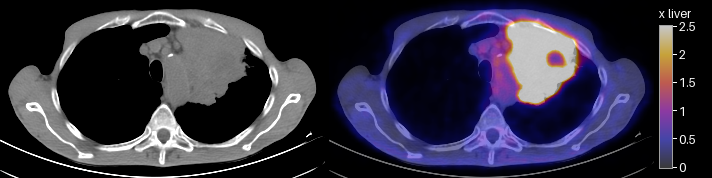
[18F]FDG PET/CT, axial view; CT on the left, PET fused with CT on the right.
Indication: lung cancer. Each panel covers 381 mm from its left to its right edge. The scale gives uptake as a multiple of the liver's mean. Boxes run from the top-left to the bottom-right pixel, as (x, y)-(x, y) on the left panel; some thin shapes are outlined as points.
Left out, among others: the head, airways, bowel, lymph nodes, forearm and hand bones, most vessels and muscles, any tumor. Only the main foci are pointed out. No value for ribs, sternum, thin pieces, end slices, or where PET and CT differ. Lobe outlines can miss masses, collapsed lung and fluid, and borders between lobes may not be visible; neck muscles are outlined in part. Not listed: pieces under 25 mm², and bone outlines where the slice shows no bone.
Chest.
| Structure | Location | Uptake |
|---|---|---|
| lower lobe of the left lung | (177, 94)-(259, 141) | about 0.2 x liver |
| upper lobe of the left lung | outline (257, 59) (266, 67) (270, 80) (269, 91) (260, 111) (257, 109) (256, 99) (249, 93) (234, 94) (224, 102) (216, 103) (247, 77) (251, 68) (254, 70) (259, 67) (253, 64) and (175, 103)-(203, 122) | about 0.2 x liver |
| upper lobe of the right lung | (58, 25)-(167, 143) | about 0.1 x liver |
| aorta | (164, 57)-(188, 104) | about 0.9 x liver |
| left paraspinal muscles | (167, 149)-(189, 163) | about 0.6 x liver |
| right paraspinal muscles | (135, 148)-(158, 162) | about 0.4 x liver |
| left scapula | outline (290, 94) (298, 94) (299, 99) (296, 102) (287, 103) (282, 108) (276, 122) (268, 130) (259, 135) (248, 149) (244, 149) (243, 147) (246, 144) (273, 123) (279, 114) (280, 108) | - |
| right scapula | outline (33, 102) (41, 107) (49, 126) (63, 140) (72, 144) (79, 151) (92, 155) (90, 157) (80, 157) (71, 145) (56, 136) (48, 128) (44, 116) (39, 111) (27, 108) (26, 105) | - |
| sternum | (135, 11)-(184, 25) | - |
| vertebrae (parts of two levels) | (149, 105)-(176, 129) and outline (170, 130) (173, 130) (177, 138) (190, 145) (191, 150) (160, 145) (150, 145) (141, 150) (135, 149) (136, 146) (144, 143) (153, 131) (157, 139) (165, 144) (170, 138) and (158, 146)-(167, 163) | - |
| right ribs | (98, 21)-(113, 29) and (60, 45)-(73, 67) and (53, 91)-(59, 109) and (67, 123)-(82, 138) and outline (148, 126) (150, 129) (149, 135) (137, 145) (116, 150) (108, 150) (105, 147) (123, 146) (125, 143) (140, 137) | - |
| left ribs | (205, 20)-(226, 33) and (245, 40)-(261, 57) and (269, 68)-(277, 84) and (264, 96)-(273, 114) and (176, 127)-(190, 143) and outline (248, 128) (251, 128) (250, 131) (234, 144) (226, 146) (200, 146) (200, 144) (220, 144) (230, 140) | - |
Increased uptake in the chest, left of the midline, next to the upper lobe of the left lung and the aorta covers (176, 19)-(250, 104) (peak above the display maximum of 2.5 x liver).